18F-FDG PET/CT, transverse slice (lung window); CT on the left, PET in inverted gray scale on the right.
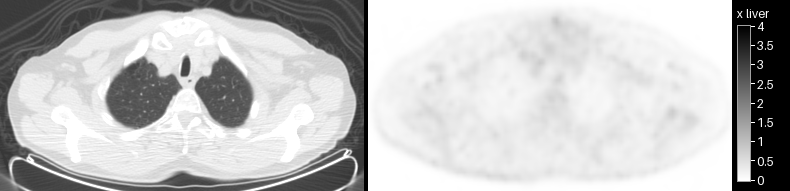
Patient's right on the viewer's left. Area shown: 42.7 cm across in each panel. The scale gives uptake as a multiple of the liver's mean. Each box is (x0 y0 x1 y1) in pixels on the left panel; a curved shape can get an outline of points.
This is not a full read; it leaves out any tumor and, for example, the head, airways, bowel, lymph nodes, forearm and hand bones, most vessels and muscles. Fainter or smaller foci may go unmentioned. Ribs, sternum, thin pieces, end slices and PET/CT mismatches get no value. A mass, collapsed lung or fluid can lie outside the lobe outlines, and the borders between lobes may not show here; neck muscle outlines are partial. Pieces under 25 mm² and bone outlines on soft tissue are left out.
Chest.
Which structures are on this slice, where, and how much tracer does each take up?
| Structure | Location | Uptake |
|---|---|---|
| left upper lobe | (195 56 253 128) | mean uptake 0.2 times the liver's |
| right upper lobe | (105 56 181 128) | mean uptake 0.2 times the liver's |
| left thyroid lobe | (187 49 201 67) | - |
| left deep back muscles | (190 131 212 152) | mean uptake 0.3 times the liver's |
| right deep back muscles | (152 131 180 153) | mean uptake 0.3 times the liver's |
| left clavicle | (195 29 216 45) | mean uptake 0.6 times the liver's |
| right clavicle | (150 32 171 49) | mean uptake 0.4 times the liver's |
| left scapula | outline 298,104 308,106 312,118 296,129 300,145 292,158 282,160 287,146 285,138 281,135 260,137 269,134 | mean uptake 0.5 times the liver's |
| right scapula | outline 60,105 68,107 85,125 106,139 81,136 77,141 80,158 78,161 71,158 66,146 67,128 54,121 51,116 53,110 | mean uptake 0.5 times the liver's |
| sternum | (162 17 206 36) | - |
| vertebrae (parts of two levels) | (173 89 199 112) and (157 115 180 132) and (188 118 199 127) and (199 127 212 137) and (182 130 187 137) | mean uptake 0.6 times the liver's |
| right ribs | (125 43 146 65) and (98 81 108 99) and (156 109 172 125) and (103 114 112 124) and (122 124 153 139) | - |
| left ribs | outline 224,43 243,66 246,71 245,74 222,52 219,46 and (250 102 258 117) and (206 119 223 136) and (236 129 249 136) | - |